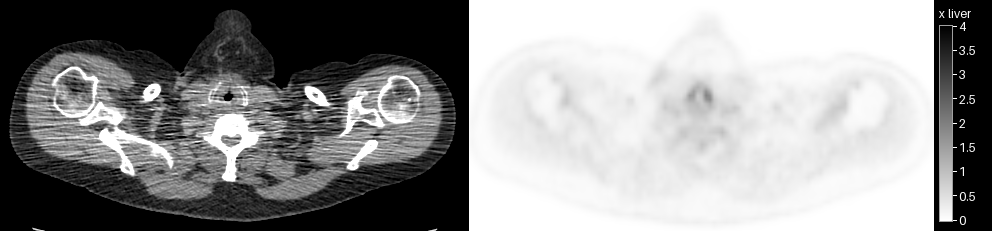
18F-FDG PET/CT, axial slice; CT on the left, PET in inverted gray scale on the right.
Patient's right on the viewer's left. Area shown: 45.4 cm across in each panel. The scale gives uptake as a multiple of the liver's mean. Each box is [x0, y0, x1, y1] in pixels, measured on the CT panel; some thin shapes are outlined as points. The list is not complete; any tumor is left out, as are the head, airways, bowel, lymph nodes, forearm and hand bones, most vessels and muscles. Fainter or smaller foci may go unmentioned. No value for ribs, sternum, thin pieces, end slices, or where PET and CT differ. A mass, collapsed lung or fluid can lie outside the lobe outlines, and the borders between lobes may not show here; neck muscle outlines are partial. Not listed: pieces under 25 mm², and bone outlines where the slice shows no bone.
Lower neck.
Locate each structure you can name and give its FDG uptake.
On this slice:
Left paraspinal muscles (part): [237, 149, 262, 177]; about 0.4 x liver
Right paraspinal muscles (part): [197, 148, 224, 176]; about 0.4 x liver
Left clavicle: [305, 86, 329, 106]
Right clavicle: [143, 83, 160, 101]
Left humerus: [377, 75, 419, 123]; about 0.1 x liver
Right humerus: [54, 67, 97, 117]; about 0.2 x liver
Left scapula: [345, 91, 384, 132] and outline 368,140 376,141 376,148 364,156 355,168 347,168 350,161; about 0.5 x liver
Right scapula: outline 97,102 122,110 125,116 116,127 157,144 166,156 159,152 156,156 151,155 149,144 131,142 125,150 134,173 125,172 120,166 119,155 99,138 103,125 79,121; about 0.3 x liver
Cervical vertebrae (parts of two levels): [217, 114, 244, 125] and outline 242,121 249,121 248,132 264,133 236,154 233,160 235,177 233,181 227,181 223,179 228,164 227,154 197,134 213,132 216,123 236,128; about 0.7 x liver
Focal uptake in the lower neck, near the midline, in front of the spine, at [235, 89, 242, 102]: up to 1.9 x liver.